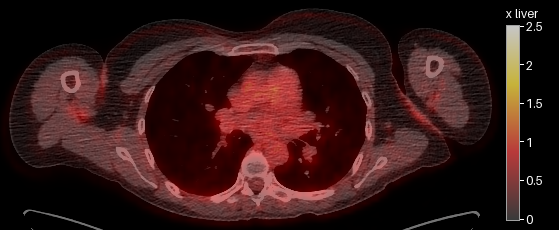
18F-FDG PET/CT, axial view; PET fused with CT.
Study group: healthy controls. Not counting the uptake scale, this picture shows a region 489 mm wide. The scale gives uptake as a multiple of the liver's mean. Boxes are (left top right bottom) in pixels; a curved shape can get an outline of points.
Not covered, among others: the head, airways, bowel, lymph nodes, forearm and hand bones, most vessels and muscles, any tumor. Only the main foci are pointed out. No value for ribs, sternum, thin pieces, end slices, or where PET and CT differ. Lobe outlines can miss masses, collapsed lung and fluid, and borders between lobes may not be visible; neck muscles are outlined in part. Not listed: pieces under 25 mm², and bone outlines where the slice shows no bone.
Thoracic level.
[{"structure": "left lower lobe", "location": "(275 143 354 191)", "uptake": "mean uptake 0.4 times the liver's"}, {"structure": "right lower lobe", "location": "(154 134 251 195)", "uptake": "mean uptake 0.3 times the liver's"}, {"structure": "left upper lobe", "location": "(277 50 365 156)", "uptake": "mean uptake 0.3 times the liver's"}, {"structure": "right upper lobe", "location": "(146 51 250 153)", "uptake": "mean uptake 0.2 times the liver's"}, {"structure": "aorta", "location": "(245 74 268 101) and (265 140 288 164)", "uptake": "mean uptake 0.9 times the liver's"}, {"structure": "pulmonary artery", "location": "(270 67 296 105) and (220 114 255 131)", "uptake": "mean uptake 0.8 times the liver's"}, {"structure": "left deep back muscles", "location": "(264 198 290 211)"}, {"structure": "right deep back muscles", "location": "(225 197 253 211)", "uptake": "mean uptake 0.4 times the liver's"}, {"structure": "left humerus", "location": "(425 55 443 77)", "uptake": "mean uptake 0.3 times the liver's"}, {"structure": "right humerus", "location": "(61 71 80 92)", "uptake": "mean uptake 0.4 times the liver's"}, {"structure": "left scapula", "location": "(355 156 386 187)"}, {"structure": "right scapula", "location": "(116 147 155 186)"}, {"structure": "sternum", "location": "(228 43 278 55)"}, {"structure": "vertebrae (parts of two levels)", "location": "(242 152 264 173) and (259 171 289 200) and (242 183 252 194) and (251 198 261 203)"}, {"structure": "right ribs", "location": "(145 86 153 102) and (139 118 144 134) and (145 149 153 168) and (210 174 243 201) and (167 181 183 197)"}, {"structure": "left ribs", "location": "(347 66 358 79) and (362 92 370 106) and (365 121 370 139) and (351 154 361 176) and outline 271,173 281,185 293,191 333,191 319,199 290,197 271,185 269,181"}]